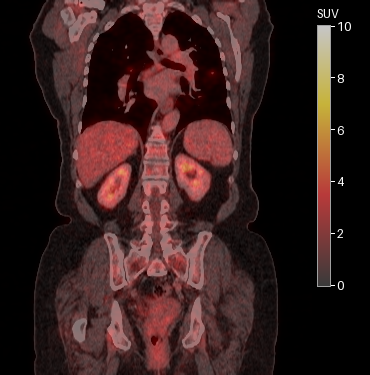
18F-FDG PET/CT, coronal slice; PET fused with CT.
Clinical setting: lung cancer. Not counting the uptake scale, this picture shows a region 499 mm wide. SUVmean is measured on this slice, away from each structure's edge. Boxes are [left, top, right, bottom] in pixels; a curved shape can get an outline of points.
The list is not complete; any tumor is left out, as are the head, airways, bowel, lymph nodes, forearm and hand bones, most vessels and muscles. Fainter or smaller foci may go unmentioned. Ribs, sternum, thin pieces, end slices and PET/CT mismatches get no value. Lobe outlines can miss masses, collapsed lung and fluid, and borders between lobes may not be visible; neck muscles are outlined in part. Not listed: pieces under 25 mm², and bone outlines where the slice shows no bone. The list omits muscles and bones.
The plane lies in the back part of the trunk.
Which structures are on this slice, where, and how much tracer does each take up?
Right adrenal gland: [131, 148, 135, 155]. The left kidney is at [175, 154, 210, 200], SUVmean about 3.1, similar to the liver. Right kidney [96, 163, 130, 207]: SUVmean about 3.3, above the liver. The liver is at [77, 122, 138, 186], SUVmean about 2.7. Left lower lobe, [176, 73, 230, 132], SUVmean about 0.7, well below the liver. Right lower lobe, [82, 82, 155, 140] and [143, 60, 149, 63], SUVmean about 0.7, well below the liver. The right middle lobe is at [87, 92, 94, 95]. The left upper lobe is at [162, 11, 222, 80] and [181, 79, 185, 81], SUVmean about 0.5, well below the liver. Right upper lobe [87, 13, 152, 91]: SUVmean about 0.5, well below the liver. The spleen is at [183, 120, 232, 166], SUVmean about 2.3, similar to the liver. The left atrium is at [145, 75, 169, 96], SUVmean about 1.9, below the liver. Aorta [161, 111, 179, 132] and [161, 36, 177, 53]: SUVmean about 2.0, below the liver. Pulmonary artery, [173, 52, 189, 63], SUVmean about 2.3, similar to the liver.
Increased uptake in or close to the left kidney lies at [180, 161, 193, 171] and [192, 180, 199, 186]; highest among them: peak SUV 5.1 in this picture. On PET there is increased uptake at [106, 193, 113, 200], [107, 184, 110, 188] and [117, 169, 125, 175], in or next to the right kidney (highest among them: peak SUV 5.2 in this picture).